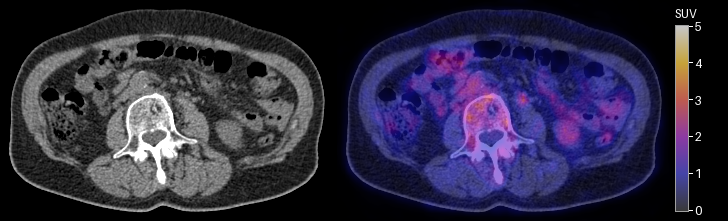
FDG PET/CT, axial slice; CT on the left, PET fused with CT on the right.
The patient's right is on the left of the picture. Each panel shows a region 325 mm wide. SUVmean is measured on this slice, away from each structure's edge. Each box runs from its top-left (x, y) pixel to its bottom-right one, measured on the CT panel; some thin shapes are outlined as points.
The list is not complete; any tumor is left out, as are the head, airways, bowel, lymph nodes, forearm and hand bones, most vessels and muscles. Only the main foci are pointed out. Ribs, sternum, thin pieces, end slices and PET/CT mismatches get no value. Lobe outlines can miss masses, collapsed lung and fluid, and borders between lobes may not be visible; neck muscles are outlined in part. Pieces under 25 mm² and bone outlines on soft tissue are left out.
Abdomen.
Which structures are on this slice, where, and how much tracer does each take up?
| Structure | Location | Uptake |
|---|---|---|
| left kidney | (216, 120) to (241, 147) | SUVmean 2.0 |
| aorta | (130, 71) to (149, 91) | SUVmean 1.9 |
| left deep back muscles | (167, 148) to (226, 194) | SUVmean 0.7 |
| right deep back muscles | (93, 158) to (155, 194) | SUVmean 0.9 |
| left psoas | (178, 98) to (208, 137) | SUVmean 1.0 |
| right psoas | (107, 111) to (125, 147) | SUVmean 0.9 |
| vertebrae (parts of two levels) | outline (153, 94) (165, 98) (175, 130) (195, 140) (192, 144) (182, 142) (178, 147) (162, 145) (158, 149) (165, 182) (159, 182) (155, 157) (146, 148) (141, 149) (137, 159) (129, 153) (113, 157) (129, 140) (127, 112) (130, 105) (138, 98) and (162, 148) to (172, 156) and (139, 152) to (146, 159) | SUVmean 2.0 |